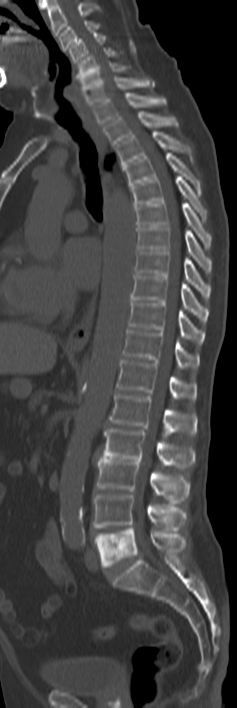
CT, curved sagittal reformat along the spine, bone window.
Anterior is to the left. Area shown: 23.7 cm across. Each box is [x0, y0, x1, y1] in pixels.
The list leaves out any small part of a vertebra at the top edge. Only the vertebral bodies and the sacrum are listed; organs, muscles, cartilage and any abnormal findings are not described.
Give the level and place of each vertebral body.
The vertebral bodies shown are:
- C2: [46, 0, 66, 35] (cut by the top edge)
- C3: [59, 29, 75, 46]
- C4: [69, 42, 86, 59]
- C5: [78, 58, 95, 68]
- C6: [79, 69, 99, 86]
- C7: [84, 84, 104, 103]
- T1: [95, 102, 116, 121]
- T2: [104, 120, 129, 141]
- T3: [117, 140, 141, 161]
- T4: [126, 159, 153, 181]
- T5: [134, 180, 163, 200]
- T6: [137, 203, 167, 224]
- T7: [138, 228, 169, 248]
- T8: [135, 252, 169, 275]
- T9: [134, 278, 167, 301]
- T10: [131, 303, 166, 329]
- T11: [124, 333, 163, 359]
- T12: [117, 363, 156, 392]
- L1: [112, 396, 150, 425]
- L2: [104, 432, 143, 458]
- L3: [99, 458, 137, 488]
- L4: [95, 495, 133, 527]
- L5: [97, 529, 136, 565]
- Sacrum and coccyx: [112, 555, 219, 698]